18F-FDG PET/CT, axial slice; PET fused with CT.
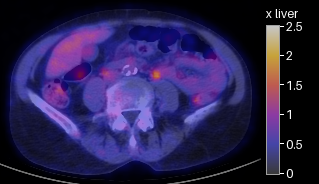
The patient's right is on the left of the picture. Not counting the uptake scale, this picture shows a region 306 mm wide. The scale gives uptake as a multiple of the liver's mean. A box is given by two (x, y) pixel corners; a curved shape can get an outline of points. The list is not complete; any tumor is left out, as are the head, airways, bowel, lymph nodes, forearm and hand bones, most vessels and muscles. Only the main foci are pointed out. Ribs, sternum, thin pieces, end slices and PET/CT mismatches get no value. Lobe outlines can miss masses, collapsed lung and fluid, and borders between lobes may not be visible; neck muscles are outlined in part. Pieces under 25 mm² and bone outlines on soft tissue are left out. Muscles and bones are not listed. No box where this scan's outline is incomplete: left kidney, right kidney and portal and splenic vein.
Level of the iliac crests.
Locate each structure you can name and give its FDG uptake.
[{"structure": "gallbladder", "location": "(82, 44)-(97, 60)", "uptake": "mean uptake 0.9 times the liver's"}, {"structure": "liver", "location": "(46, 30)-(110, 77)", "uptake": "mean uptake on this slice 1.0 times the whole liver's mean"}, {"structure": "right common iliac artery", "location": "(122, 67)-(127, 74)"}, {"structure": "inferior vena cava", "location": "(106, 72)-(114, 79)"}]